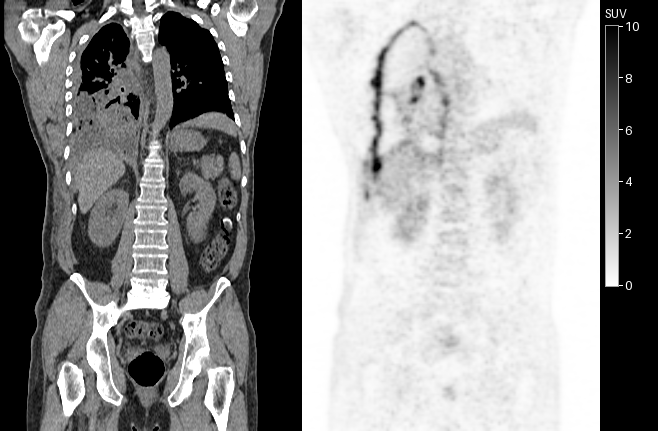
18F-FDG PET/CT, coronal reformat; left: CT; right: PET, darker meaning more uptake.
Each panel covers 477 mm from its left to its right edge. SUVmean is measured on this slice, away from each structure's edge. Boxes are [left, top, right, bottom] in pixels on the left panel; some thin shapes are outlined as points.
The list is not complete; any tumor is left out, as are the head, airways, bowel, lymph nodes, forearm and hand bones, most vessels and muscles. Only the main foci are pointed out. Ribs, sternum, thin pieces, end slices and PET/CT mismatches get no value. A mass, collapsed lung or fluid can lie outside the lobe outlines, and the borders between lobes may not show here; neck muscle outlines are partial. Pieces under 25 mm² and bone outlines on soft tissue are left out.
The plane lies in the back part of the trunk.
[{"structure": "left kidney", "location": "[178, 172, 215, 243]", "uptake": "mean SUV 2.0, similar to the liver"}, {"structure": "right kidney", "location": "[88, 187, 128, 244]", "uptake": "mean SUV 2.4, similar to the liver"}, {"structure": "liver", "location": "[74, 148, 124, 213] and [179, 114, 235, 136]", "uptake": "mean SUV 2.3"}, {"structure": "lower lobe of the left lung", "location": "[159, 39, 233, 126]", "uptake": "mean SUV 0.6, well below the liver"}, {"structure": "lower lobe of the right lung", "location": "[125, 94, 138, 119] and [112, 99, 119, 104] and [104, 88, 109, 95] and [78, 120, 81, 128] and [89, 120, 91, 125]"}, {"structure": "middle lobe of the right lung", "location": "[104, 99, 111, 108] and [92, 97, 94, 104]"}, {"structure": "upper lobe of the left lung", "location": "[159, 11, 219, 59]", "uptake": "mean SUV 0.6, well below the liver"}, {"structure": "upper lobe of the right lung", "location": "[74, 22, 128, 96]", "uptake": "mean SUV 1.1, below the liver"}, {"structure": "pancreas", "location": "[200, 157, 222, 179]", "uptake": "mean SUV 1.2, below the liver"}, {"structure": "spleen", "location": "[228, 154, 240, 179]", "uptake": "mean SUV 1.1, below the liver"}, {"structure": "stomach with its contents", "location": "[168, 127, 205, 151]", "uptake": "mean SUV 1.8, below the liver"}, {"structure": "aorta", "location": "[150, 49, 172, 138]", "uptake": "mean SUV 1.7, below the liver"}, {"structure": "left gluteus medius", "location": "[215, 287, 245, 363]", "uptake": "mean SUV 0.5"}, {"structure": "right gluteus medius", "location": "[42, 281, 83, 370]", "uptake": "mean SUV 0.5"}, {"structure": "left gluteus minimus", "location": "[205, 313, 226, 363]", "uptake": "mean SUV 0.6"}, {"structure": "right gluteus minimus", "location": "outline 87,313 91,317 92,327 83,351 81,355 74,359 65,361 68,352 82,334", "uptake": "mean SUV 0.7"}, {"structure": "left psoas muscle", "location": "[167, 204, 186, 289]", "uptake": "mean SUV 0.7"}, {"structure": "left iliopsoas muscle", "location": "[182, 285, 213, 312]", "uptake": "mean SUV 0.5"}, {"structure": "right iliopsoas muscle", "location": "outline 129,204 132,204 133,214 132,222 130,223 130,228 132,229 130,256 132,258 130,259 127,280 117,287 114,297 105,303 100,303 96,301 86,283 87,281 99,281 106,285 112,284 112,264 114,263", "uptake": "mean SUV 0.7"}, {"structure": "left iliac bone, acetabulum and ischium", "location": "outline 220,277 226,277 229,284 219,292 219,295 205,311 204,327 208,347 207,357 200,362 200,370 191,380 190,394 183,398 179,404 170,406 167,397 180,379 186,342 186,335 181,322 185,313 195,313 208,303 213,297", "uptake": "mean SUV 0.8"}, {"structure": "right iliac bone, acetabulum and ischium", "location": "outline 72,274 81,275 85,288 98,304 105,305 111,302 110,316 113,323 105,334 105,340 109,356 111,381 116,391 121,395 117,406 102,398 96,389 96,371 89,363 86,351 86,345 93,333 94,313 84,292 70,278", "uptake": "mean SUV 0.9"}, {"structure": "sacrum", "location": "[112, 294, 167, 319]", "uptake": "mean SUV 0.9"}, {"structure": "left clavicle", "location": "[198, 0, 208, 8]"}, {"structure": "right clavicle", "location": "[56, 9, 73, 20] and [45, 9, 50, 18]", "uptake": "mean SUV 0.4"}, {"structure": "left femur", "location": "[199, 356, 233, 430]", "uptake": "mean SUV 0.5"}, {"structure": "right femur", "location": "[57, 362, 84, 417]", "uptake": "mean SUV 0.4"}, {"structure": "left humerus", "location": "[229, 0, 257, 21]", "uptake": "mean SUV 0.3"}, {"structure": "right humerus", "location": "[18, 19, 39, 44]", "uptake": "mean SUV 0.5"}, {"structure": "left scapula", "location": "[227, 11, 246, 36] and [211, 4, 218, 16]", "uptake": "mean SUV 0.9"}, {"structure": "right scapula", "location": "[33, 19, 64, 65] and [22, 9, 41, 20]", "uptake": "mean SUV 0.9"}, {"structure": "vertebrae (parts of 14 levels)", "location": "[121, 0, 130, 5] and [145, 0, 151, 1] and [145, 0, 161, 10] and [115, 4, 132, 14] and [131, 15, 153, 33] and [135, 32, 153, 46] and [139, 45, 152, 57] and [144, 60, 149, 61] and [152, 141, 156, 143] and [145, 146, 161, 162] and [141, 165, 163, 181] and [137, 184, 165, 201] and [133, 206, 166, 224] and [133, 229, 167, 248] and [133, 253, 166, 273] and [131, 277, 167, 295]", "uptake": "mean SUV 1.5"}, {"structure": "right ribs", "location": "[100, 7, 114, 21] and [125, 19, 128, 25] and [80, 36, 86, 44] and [70, 52, 73, 61] and [67, 66, 71, 76] and [65, 81, 70, 87] and [65, 92, 70, 100] and [66, 105, 70, 115] and [67, 124, 70, 134] and [65, 146, 68, 158] and [66, 172, 69, 183] and [72, 204, 75, 213]"}, {"structure": "left ribs", "location": "[164, 0, 171, 5] and [153, 13, 160, 21] and [192, 15, 201, 23] and [210, 28, 216, 36] and [218, 43, 223, 50] and [223, 56, 227, 65] and [225, 73, 230, 81] and [228, 90, 233, 100] and [234, 114, 238, 125] and [241, 141, 244, 153] and [242, 176, 244, 185] and [237, 212, 238, 218]"}]
An area of increased uptake lies in the chest, right of the midline, next to the upper lobe of the right lung, covering [62, 21, 116, 181]; peak above the display maximum of SUV 10. There is a focus of increased uptake in the chest, right of the midline, next to the upper lobe of the right lung (SUV up to 9.6 here), at [105, 75, 122, 104]. An area of increased uptake lies in the chest, right of the midline, next to the lower lobe of the right lung, covering [126, 69, 148, 108]; SUV up to 6.5 here. A focus of increased uptake lies in the chest, right of the midline, next to the lower lobe of the right lung, at [136, 111, 144, 128]; SUV up to 5.2 here. There is a focus of increased uptake in the lower chest or upper abdomen, right of the midline (SUV up to 4.6 here), at [136, 159, 139, 162]. Focal uptake in the lower chest or upper abdomen, right of the midline, at [101, 118, 107, 121]: SUV up to 4.5 here.
There is increased uptake outside the named organs at [63, 191, 66, 198] (SUV up to 6.0 here). Uptake is also increased at [100, 141, 107, 145] and [114, 152, 116, 155] (brightest of these: SUV up to 4.4 here).